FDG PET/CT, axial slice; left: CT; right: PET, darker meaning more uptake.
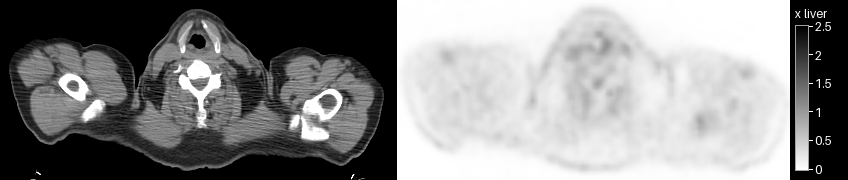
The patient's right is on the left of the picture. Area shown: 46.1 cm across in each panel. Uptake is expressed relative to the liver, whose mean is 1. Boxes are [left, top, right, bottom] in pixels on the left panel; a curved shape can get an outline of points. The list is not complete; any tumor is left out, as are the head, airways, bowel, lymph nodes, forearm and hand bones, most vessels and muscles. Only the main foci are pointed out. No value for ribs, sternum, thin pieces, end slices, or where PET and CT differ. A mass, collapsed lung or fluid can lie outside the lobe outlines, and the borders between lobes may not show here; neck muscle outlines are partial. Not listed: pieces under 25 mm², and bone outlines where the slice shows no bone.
Middle of the neck.
| Structure | Location | Uptake |
|---|---|---|
| left deep back muscles (part) | [209, 98, 226, 123] | mean uptake 0.6 times the liver's |
| right deep back muscles (part) | [175, 100, 191, 119] | - |
| left clavicle | [292, 116, 299, 125] | - |
| left humerus | [303, 89, 341, 121] | mean uptake 0.4 times the liver's |
| right humerus | [60, 74, 87, 100] | mean uptake 0.4 times the liver's |
| left scapula | [300, 113, 327, 138] | - |
| right scapula | [84, 101, 101, 118] | - |
| cervical vertebrae (parts of two levels) | [188, 61, 208, 76] and [175, 66, 181, 72] and [188, 71, 196, 78] and [203, 71, 210, 76] and outline 216,74 220,74 219,86 204,96 202,107 205,117 201,119 197,97 189,89 181,86 179,77 182,75 196,90 202,91 209,83 210,77 | - |